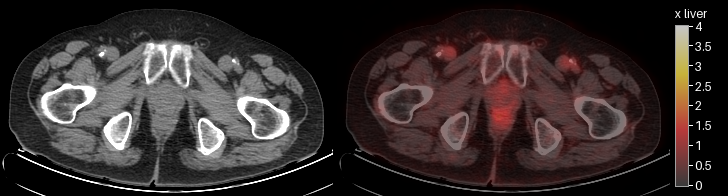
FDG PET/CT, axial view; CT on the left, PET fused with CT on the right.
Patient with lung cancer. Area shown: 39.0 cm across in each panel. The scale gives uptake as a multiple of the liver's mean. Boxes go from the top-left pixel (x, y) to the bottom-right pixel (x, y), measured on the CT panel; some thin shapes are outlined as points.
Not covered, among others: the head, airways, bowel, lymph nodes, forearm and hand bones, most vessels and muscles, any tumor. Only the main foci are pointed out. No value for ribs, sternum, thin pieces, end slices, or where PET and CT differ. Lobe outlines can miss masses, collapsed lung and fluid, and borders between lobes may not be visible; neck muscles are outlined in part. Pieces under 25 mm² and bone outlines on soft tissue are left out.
The slice passes through the pelvis.
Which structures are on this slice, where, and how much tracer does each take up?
Anatomy and uptake:
- Right femoral artery: (99, 47) to (106, 55)
- Left femoral vein: (219, 56) to (231, 69)
- Right femoral vein: (106, 48) to (117, 59)
- Left gluteus maximus: (182, 141) to (287, 170); mean uptake 0.2 times the liver's
- Right gluteus maximus: (50, 127) to (139, 165); mean uptake 0.2 times the liver's
- Left iliopsoas: (243, 71) to (264, 93); mean uptake 0.2 times the liver's
- Right iliopsoas: (69, 58) to (94, 79); mean uptake 0.3 times the liver's
- Left pubic bone: (169, 44) to (191, 86); mean uptake 0.4 times the liver's
- Left ischium: (198, 118) to (223, 155); mean uptake 0.3 times the liver's
- Right pubic bone: (143, 43) to (166, 83); mean uptake 0.5 times the liver's
- Right ischium: (104, 112) to (131, 149); mean uptake 0.3 times the liver's
- Left femur: (237, 95) to (288, 138); mean uptake 0.1 times the liver's
- Right femur: (41, 83) to (96, 123); mean uptake 0.2 times the liver's